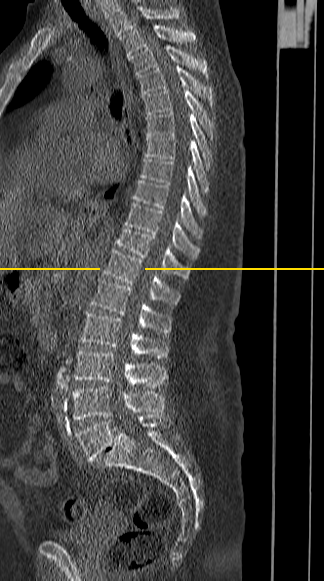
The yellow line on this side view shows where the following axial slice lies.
The slice is at T12.
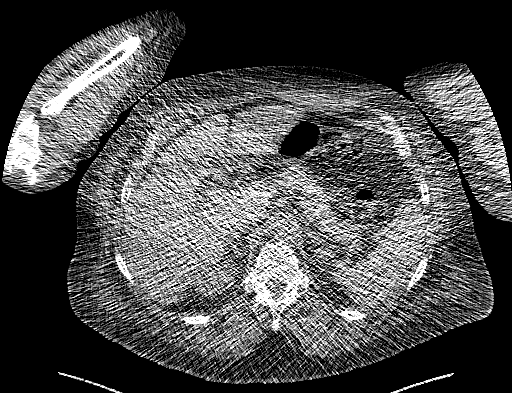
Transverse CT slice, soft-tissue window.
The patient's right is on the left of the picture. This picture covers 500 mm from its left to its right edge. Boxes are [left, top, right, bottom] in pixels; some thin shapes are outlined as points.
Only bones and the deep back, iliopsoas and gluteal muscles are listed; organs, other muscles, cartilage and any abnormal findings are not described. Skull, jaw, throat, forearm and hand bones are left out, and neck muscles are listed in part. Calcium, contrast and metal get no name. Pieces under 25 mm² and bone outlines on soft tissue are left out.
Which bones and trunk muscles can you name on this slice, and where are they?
Part of T11 at outline 264,297 276,302 287,297 294,299 279,314 279,327 276,329 272,327 271,308 259,302. T12 vertebra at [254, 244, 299, 307]. The left 9th rib is at [421, 181, 428, 200]. Left 10th rib at [411, 259, 426, 284]. Left 11th rib at [342, 311, 364, 319]. Left 12th rib at [302, 278, 307, 286]. Right 9th rib: [122, 190, 128, 201]. The right 10th rib is at [116, 252, 129, 278]. Right 11th rib at [182, 316, 206, 323]. The right 12th rib is at [245, 278, 249, 285]. Right humerus: [14, 153, 39, 184]. Left deep back muscles: [283, 306, 348, 351]. The right deep back muscles are at [195, 306, 267, 354].